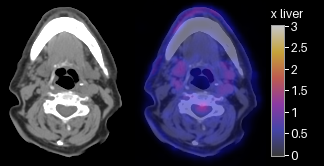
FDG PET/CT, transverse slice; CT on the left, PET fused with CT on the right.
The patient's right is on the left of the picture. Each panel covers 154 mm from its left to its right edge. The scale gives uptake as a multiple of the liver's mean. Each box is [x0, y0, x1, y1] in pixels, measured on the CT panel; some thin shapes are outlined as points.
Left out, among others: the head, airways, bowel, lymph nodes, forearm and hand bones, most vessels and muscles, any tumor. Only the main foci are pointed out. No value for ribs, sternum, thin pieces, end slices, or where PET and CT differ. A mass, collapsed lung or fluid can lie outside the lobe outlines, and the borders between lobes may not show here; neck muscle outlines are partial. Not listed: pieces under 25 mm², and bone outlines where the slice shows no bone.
Level of the middle cervical spine.
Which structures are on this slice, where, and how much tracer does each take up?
Cervical vertebrae (parts of two levels) at [64, 92, 71, 95] and [44, 93, 88, 121].